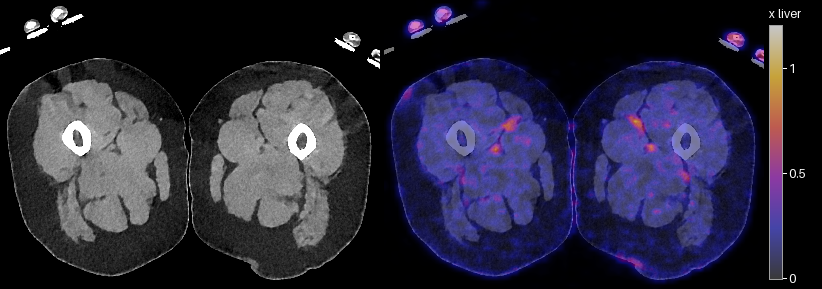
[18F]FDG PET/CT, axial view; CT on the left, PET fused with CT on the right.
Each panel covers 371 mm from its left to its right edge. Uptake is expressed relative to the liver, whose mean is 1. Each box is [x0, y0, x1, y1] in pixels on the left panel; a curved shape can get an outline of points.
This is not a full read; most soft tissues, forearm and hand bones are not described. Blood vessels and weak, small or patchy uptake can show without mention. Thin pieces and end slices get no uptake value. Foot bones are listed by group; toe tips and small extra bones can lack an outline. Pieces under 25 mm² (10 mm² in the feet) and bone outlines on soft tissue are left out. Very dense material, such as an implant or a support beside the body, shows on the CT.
Thigh level.
| Structure | Location | Uptake |
|---|---|---|
| left femur | [288, 122, 316, 159] | about 0.2 x liver |
| right femur | [62, 119, 90, 154] | about 0.1 x liver |